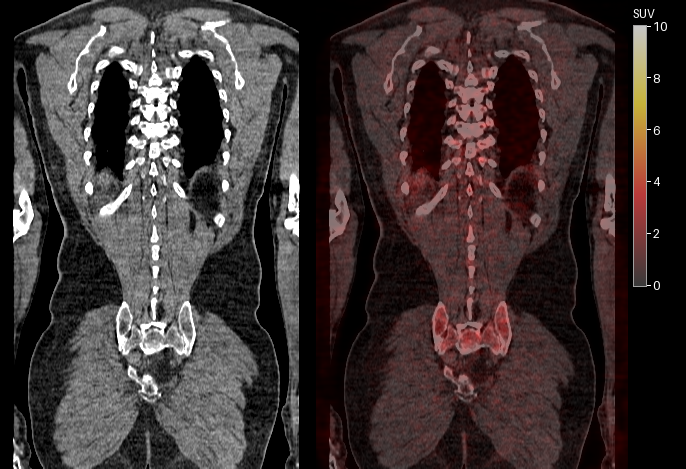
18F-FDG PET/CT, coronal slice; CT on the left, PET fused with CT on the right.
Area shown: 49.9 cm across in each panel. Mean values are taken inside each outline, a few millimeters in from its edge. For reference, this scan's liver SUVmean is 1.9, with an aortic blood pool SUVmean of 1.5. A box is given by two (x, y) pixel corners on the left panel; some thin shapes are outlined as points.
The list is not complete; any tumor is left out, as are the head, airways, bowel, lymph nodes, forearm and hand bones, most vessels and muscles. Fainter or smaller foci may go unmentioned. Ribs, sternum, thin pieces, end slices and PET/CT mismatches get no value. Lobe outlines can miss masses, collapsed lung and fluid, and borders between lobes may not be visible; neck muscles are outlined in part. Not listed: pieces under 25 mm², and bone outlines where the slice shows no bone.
The plane lies in the back part of the trunk.
| Structure | Location | Uptake |
|---|---|---|
| liver | (96, 171)-(109, 185) | - |
| lower lobe of the left lung | (176, 54)-(223, 175) | mean SUV 0.8, below the liver |
| lower lobe of the right lung | (91, 62)-(129, 177) | mean SUV 0.8, below the liver |
| left paraspinal muscles | (157, 182)-(205, 322) and (157, 23)-(176, 70) and (164, 169)-(170, 173) | mean SUV 0.8 |
| right paraspinal muscles | (101, 165)-(150, 324) and (132, 28)-(150, 80) and (140, 152)-(143, 155) | mean SUV 0.8 |
| left gluteus maximus | (158, 313)-(248, 468) | mean SUV 0.7 |
| right gluteus maximus | (61, 304)-(134, 466) | mean SUV 0.6 |
| left iliac bone | (178, 300)-(194, 354) | mean SUV 2.1 |
| right iliac bone | (116, 302)-(131, 342) | mean SUV 2.2 |
| sacrum and coccyx | (122, 313)-(182, 354) and outline (129, 366) (135, 370) (135, 376) (139, 381) (145, 375) (150, 377) (159, 394) (156, 399) (143, 399) (140, 383) (127, 374) | mean SUV 1.9 |
| left humerus | (285, 173)-(298, 232) | mean SUV 0.7 |
| right humerus | (13, 189)-(33, 228) | mean SUV 0.8 |
| left scapula | outline (218, 21) (223, 23) (218, 25) (214, 31) (225, 39) (235, 60) (236, 68) (243, 81) (240, 89) (235, 87) (235, 64) (227, 52) (225, 43) (220, 38) (215, 37) (213, 33) (211, 35) (209, 31) (202, 29) (205, 23) (217, 23) | mean SUV 0.9 |
| right scapula | outline (101, 26) (104, 28) (103, 35) (93, 38) (87, 52) (82, 53) (77, 60) (75, 89) (71, 93) (68, 89) (68, 83) (76, 68) (76, 58) (85, 48) (88, 41) (100, 31) | - |
| vertebrae (parts of 16 levels) | (151, 32)-(154, 42) and (152, 51)-(154, 57) and (171, 54)-(173, 59) and (151, 62)-(156, 72) and (134, 66)-(142, 76) and (165, 68)-(173, 78) and (148, 73)-(161, 85) and (138, 86)-(171, 102) and (140, 103)-(170, 119) and (139, 122)-(168, 138) and (135, 141)-(145, 149) and (149, 141)-(172, 158) and (136, 158)-(143, 164) and (162, 158)-(168, 166) and (149, 163)-(156, 175) and (141, 174)-(143, 177) and (161, 174)-(166, 185) and (151, 184)-(156, 194) and (162, 197)-(165, 202) and (152, 204)-(156, 217) and (151, 225)-(156, 241) and (152, 246)-(157, 258) and (153, 266)-(157, 277) and (153, 285)-(157, 292) and (151, 298)-(156, 314) | mean SUV 1.6 |
| right ribs | (108, 47)-(121, 55) and (96, 60)-(107, 72) and (122, 60)-(134, 70) and (129, 81)-(137, 89) and (91, 83)-(97, 93) and (133, 99)-(139, 106) and (88, 103)-(93, 117) and (131, 116)-(139, 125) and (84, 128)-(89, 142) and (129, 135)-(136, 145) and (83, 152)-(90, 164) and (126, 159)-(134, 168) and (85, 182)-(91, 194) and outline (129, 184) (130, 188) (126, 198) (116, 206) (114, 211) (107, 215) (101, 215) (99, 213) (100, 208) (117, 199) | - |
| left ribs | (180, 51)-(191, 57) and (199, 51)-(213, 61) and (174, 66)-(180, 78) and (213, 71)-(220, 82) and (171, 81)-(177, 91) and (219, 90)-(226, 102) and (170, 99)-(175, 108) and (223, 109)-(228, 121) and (169, 116)-(176, 127) and (225, 129)-(229, 142) and (171, 135)-(178, 145) and (223, 152)-(228, 164) and (172, 159)-(179, 166) and (222, 180)-(228, 190) and (173, 182)-(184, 196) and (216, 214)-(224, 226) | - |